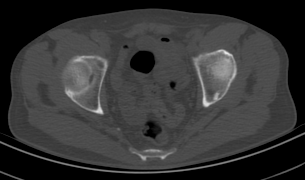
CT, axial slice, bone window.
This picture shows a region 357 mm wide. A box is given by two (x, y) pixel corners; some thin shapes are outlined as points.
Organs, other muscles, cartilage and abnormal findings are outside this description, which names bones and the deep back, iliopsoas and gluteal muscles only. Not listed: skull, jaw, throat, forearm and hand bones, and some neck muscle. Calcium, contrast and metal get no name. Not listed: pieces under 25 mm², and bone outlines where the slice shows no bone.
Pelvic level.
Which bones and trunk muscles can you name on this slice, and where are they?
[{"structure": "left ilium and acetabulum", "location": "(193, 49)-(236, 107)"}, {"structure": "right ilium and acetabulum", "location": "(65, 55)-(107, 114)"}, {"structure": "coccyx or lowest sacrum", "location": "(130, 148)-(175, 159)"}, {"structure": "right femur", "location": "(61, 64)-(88, 90)"}, {"structure": "left gluteus maximus", "location": "(182, 99)-(269, 156)"}, {"structure": "right gluteus maximus", "location": "(32, 111)-(131, 160)"}, {"structure": "left gluteus medius", "location": "(235, 44)-(275, 102)"}, {"structure": "right gluteus medius", "location": "(20, 62)-(48, 110)"}, {"structure": "left gluteus minimus", "location": "outline (246, 43) (251, 43) (253, 48) (248, 77) (242, 90) (226, 100) (237, 76)"}, {"structure": "right gluteus minimus", "location": "(43, 72)-(70, 104)"}, {"structure": "left iliopsoas", "location": "(199, 26)-(240, 50)"}, {"structure": "right iliopsoas", "location": "(58, 32)-(98, 53)"}]